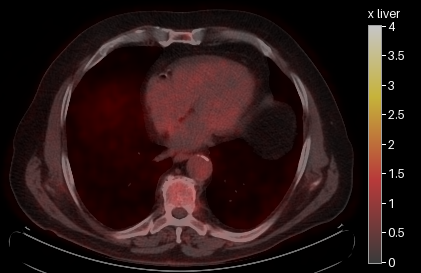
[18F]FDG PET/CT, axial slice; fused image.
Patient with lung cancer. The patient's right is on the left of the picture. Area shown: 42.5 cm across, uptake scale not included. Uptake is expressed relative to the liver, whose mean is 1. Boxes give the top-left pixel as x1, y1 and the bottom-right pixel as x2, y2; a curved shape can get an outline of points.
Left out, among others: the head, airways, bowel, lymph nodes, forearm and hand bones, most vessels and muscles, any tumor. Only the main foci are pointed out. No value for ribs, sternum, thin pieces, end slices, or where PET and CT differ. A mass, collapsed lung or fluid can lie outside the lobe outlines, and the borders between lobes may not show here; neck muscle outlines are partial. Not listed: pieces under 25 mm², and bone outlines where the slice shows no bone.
Thoracic level.
| Structure | Location | Uptake |
|---|---|---|
| left lower lobe | x1=207 y1=115 x2=302 y2=229 | mean uptake 0.3 times the liver's |
| right lower lobe | x1=68 y1=107 x2=171 y2=227 and x1=97 y1=75 x2=120 y2=95 | mean uptake 0.3 times the liver's |
| right middle lobe | x1=67 y1=47 x2=156 y2=134 | mean uptake 0.3 times the liver's |
| left upper lobe | x1=270 y1=60 x2=301 y2=114 | - |
| myocardium | outline 236,66 245,67 253,75 256,82 254,99 238,127 228,134 218,135 213,131 232,119 246,97 249,88 247,76 236,73 229,77 195,111 191,103 198,92 213,79 | mean uptake 0.5 times the liver's |
| left atrium | x1=170 y1=113 x2=212 y2=149 | mean uptake 0.5 times the liver's |
| right atrium | x1=144 y1=76 x2=188 y2=130 | mean uptake 0.7 times the liver's |
| left ventricle | x1=196 y1=74 x2=248 y2=130 | mean uptake 0.6 times the liver's |
| right ventricle | x1=168 y1=56 x2=237 y2=103 | mean uptake 0.6 times the liver's |
| aorta | x1=186 y1=155 x2=212 y2=179 | mean uptake 0.7 times the liver's |
| left deep back muscles | x1=183 y1=229 x2=218 y2=250 | mean uptake 0.3 times the liver's |
| right deep back muscles | x1=139 y1=228 x2=174 y2=245 | mean uptake 0.3 times the liver's |
| sternum | x1=166 y1=30 x2=195 y2=44 | - |
| vertebrae (parts of two levels) | x1=150 y1=178 x2=205 y2=234 and x1=176 y1=227 x2=180 y2=242 | mean uptake 0.9 times the liver's |
| right ribs | x1=85 y1=44 x2=107 y2=68 and x1=61 y1=87 x2=70 y2=123 and outline 62,158 66,158 69,165 77,205 65,179 and x1=118 y1=215 x2=153 y2=237 | - |
| left ribs | x1=266 y1=52 x2=271 y2=56 and x1=293 y1=76 x2=307 y2=110 and outline 307,139 309,139 309,147 304,169 295,186 298,164 and x1=206 y1=223 x2=266 y2=241 | - |